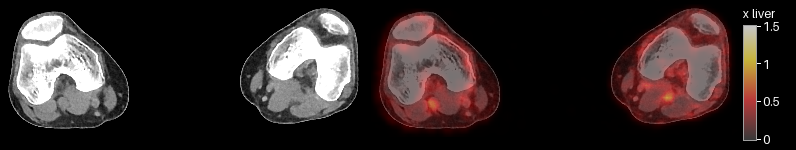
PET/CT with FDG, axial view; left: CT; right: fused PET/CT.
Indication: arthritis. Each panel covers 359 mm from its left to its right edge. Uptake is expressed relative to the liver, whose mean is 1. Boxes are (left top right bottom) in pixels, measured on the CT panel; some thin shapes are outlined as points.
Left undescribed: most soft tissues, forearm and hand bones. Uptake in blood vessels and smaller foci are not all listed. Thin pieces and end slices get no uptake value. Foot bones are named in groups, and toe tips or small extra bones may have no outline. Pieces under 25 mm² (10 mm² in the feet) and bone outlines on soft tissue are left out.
At or near the knees.
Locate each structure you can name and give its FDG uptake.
On this slice:
Left femur: (269 26 351 101); mean uptake 0.1 times the liver's
Right femur: (17 34 103 104); mean uptake 0.1 times the liver's
Left patella: (321 13 349 33); mean uptake 0.1 times the liver's
Right patella: (21 16 62 39); mean uptake 0.1 times the liver's